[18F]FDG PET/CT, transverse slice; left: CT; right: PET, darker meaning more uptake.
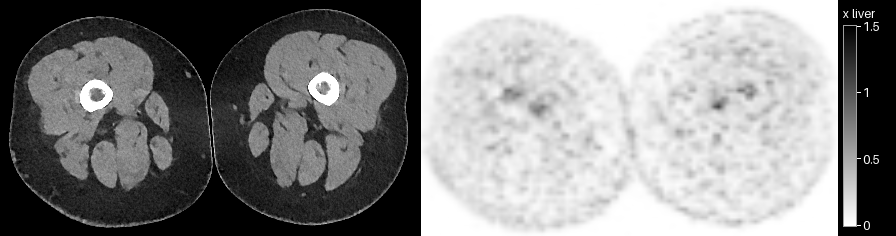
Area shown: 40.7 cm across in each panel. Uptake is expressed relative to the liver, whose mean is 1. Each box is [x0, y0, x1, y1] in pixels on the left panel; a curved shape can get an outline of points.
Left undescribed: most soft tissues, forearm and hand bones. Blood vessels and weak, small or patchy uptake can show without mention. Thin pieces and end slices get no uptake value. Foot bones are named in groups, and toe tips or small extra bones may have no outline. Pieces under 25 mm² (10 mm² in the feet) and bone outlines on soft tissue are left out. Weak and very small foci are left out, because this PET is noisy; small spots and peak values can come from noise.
Thigh level.
The left femur is at [308, 71, 340, 105], mean uptake 0.4 times the liver's. Right femur, [79, 78, 112, 111], mean uptake 0.5 times the liver's.